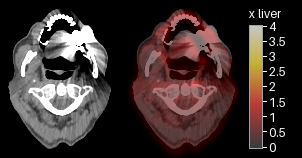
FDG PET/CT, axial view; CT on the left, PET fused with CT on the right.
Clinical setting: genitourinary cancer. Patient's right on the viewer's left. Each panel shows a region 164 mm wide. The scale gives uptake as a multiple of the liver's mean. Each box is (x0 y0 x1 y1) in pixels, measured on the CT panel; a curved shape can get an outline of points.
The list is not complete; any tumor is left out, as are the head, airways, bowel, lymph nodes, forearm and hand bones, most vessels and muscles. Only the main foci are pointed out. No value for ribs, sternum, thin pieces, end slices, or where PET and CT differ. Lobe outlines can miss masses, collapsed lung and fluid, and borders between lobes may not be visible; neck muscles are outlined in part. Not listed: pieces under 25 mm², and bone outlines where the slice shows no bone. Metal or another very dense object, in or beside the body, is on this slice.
Level of the upper cervical spine.
| Structure | Location | Uptake |
|---|---|---|
| cervical vertebrae (parts of two levels) | outline 50,84 54,86 54,94 47,100 57,110 64,110 75,101 68,93 69,84 80,87 80,95 84,94 85,89 82,87 89,86 92,90 81,98 73,110 59,115 47,109 38,97 29,93 30,88 40,89 and (57 85 65 95) | about 0.5 x liver |